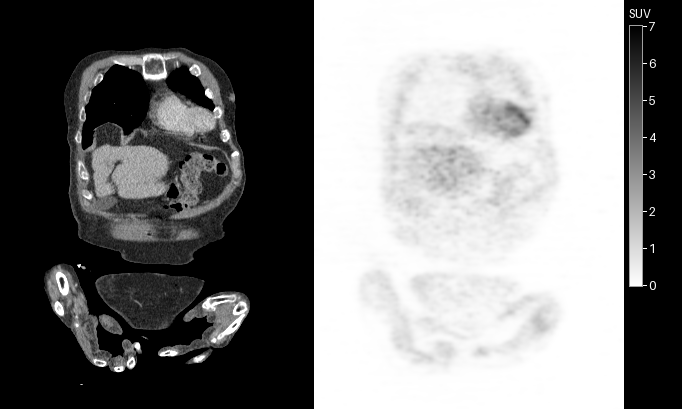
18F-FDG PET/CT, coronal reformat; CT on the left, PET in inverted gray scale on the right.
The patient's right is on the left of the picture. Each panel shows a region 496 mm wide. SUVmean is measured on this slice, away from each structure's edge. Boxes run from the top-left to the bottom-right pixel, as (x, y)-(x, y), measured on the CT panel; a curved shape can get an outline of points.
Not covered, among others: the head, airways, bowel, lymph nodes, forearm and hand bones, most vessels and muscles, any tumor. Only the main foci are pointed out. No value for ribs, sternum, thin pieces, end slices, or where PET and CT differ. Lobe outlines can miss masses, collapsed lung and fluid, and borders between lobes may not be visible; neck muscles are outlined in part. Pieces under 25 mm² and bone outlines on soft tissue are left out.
The plane lies in the front part of the trunk.
Outlined structures:
Gallbladder: (101, 198)-(114, 208)
Liver: (92, 144)-(169, 198); SUVmean 1.5
Right lower lobe: (82, 111)-(107, 147); SUVmean 0.5
Right middle lobe: (85, 89)-(148, 133); SUVmean 0.4
Left upper lobe: (166, 67)-(213, 109); SUVmean 0.6
Right upper lobe: (93, 65)-(145, 92); SUVmean 0.4
Stomach: (164, 181)-(180, 198); SUVmean 0.5
Myocardium: (190, 106)-(215, 131); peak SUV 4.4 in this picture
Left ventricle: (199, 115)-(205, 122)
Right ventricle: (152, 93)-(194, 135); SUVmean 2.1
Sternum: (142, 55)-(166, 79)
Right ribs: (95, 74)-(102, 80) and (85, 93)-(89, 100) and (80, 108)-(84, 119) and (75, 132)-(80, 142) and (79, 162)-(85, 178)
Left ribs: (204, 89)-(210, 95) and (214, 107)-(219, 117) and (222, 130)-(228, 140)